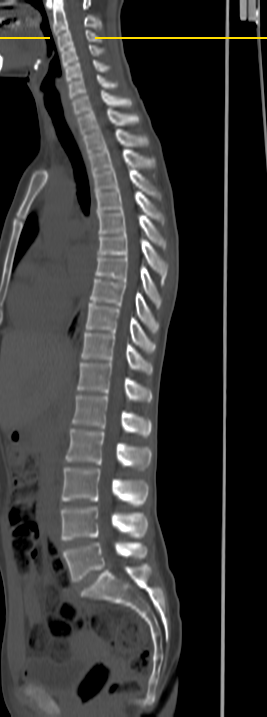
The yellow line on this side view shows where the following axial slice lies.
Level: C3.
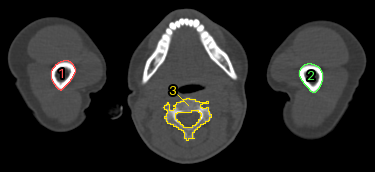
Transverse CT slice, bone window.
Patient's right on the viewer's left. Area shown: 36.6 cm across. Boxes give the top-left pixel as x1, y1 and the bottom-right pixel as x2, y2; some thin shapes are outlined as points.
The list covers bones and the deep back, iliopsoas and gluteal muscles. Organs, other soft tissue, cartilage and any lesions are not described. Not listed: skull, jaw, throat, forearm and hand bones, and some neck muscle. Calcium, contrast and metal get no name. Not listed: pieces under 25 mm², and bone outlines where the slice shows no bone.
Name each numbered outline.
1: right humerus
2: left humerus
3: C3